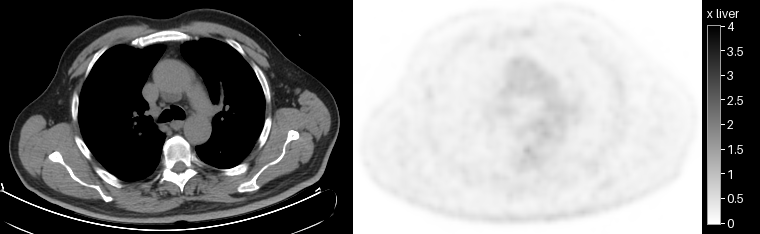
18F-FDG PET/CT, axial slice; left: CT; right: PET, darker meaning more uptake.
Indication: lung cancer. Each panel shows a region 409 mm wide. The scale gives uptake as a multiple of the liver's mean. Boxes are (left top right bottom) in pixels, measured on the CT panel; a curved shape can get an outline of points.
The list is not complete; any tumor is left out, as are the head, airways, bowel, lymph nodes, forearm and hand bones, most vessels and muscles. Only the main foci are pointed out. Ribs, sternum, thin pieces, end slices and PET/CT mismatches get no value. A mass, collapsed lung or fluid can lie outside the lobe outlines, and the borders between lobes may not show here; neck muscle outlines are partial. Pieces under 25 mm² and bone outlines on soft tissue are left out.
Thoracic level.
| Structure | Location | Uptake |
|---|---|---|
| lower lobe of the left lung | (199 135 253 168) | about 0.3 x liver |
| lower lobe of the right lung | outline 163,134 165,137 157,164 146,177 127,182 109,172 148,150 | about 0.3 x liver |
| upper lobe of the left lung | (181 39 265 142) | about 0.2 x liver |
| upper lobe of the right lung | (79 46 163 170) | about 0.3 x liver |
| aorta | (154 60 189 92) and (184 116 211 143) | about 0.7 x liver |
| left paraspinal muscles | (185 176 211 194) | about 0.3 x liver |
| right paraspinal muscles | (150 182 178 199) | about 0.5 x liver |
| left scapula | outline 291,130 295,131 298,134 298,137 290,140 285,145 284,153 279,160 268,165 257,176 257,188 240,190 238,188 240,184 249,181 266,165 276,160 281,155 288,133 | - |
| right scapula | outline 54,152 58,152 61,155 64,163 70,168 72,173 78,179 86,184 98,186 101,191 111,199 108,201 105,200 96,188 83,184 74,179 63,164 50,159 49,156 | - |
| sternum | (140 31 186 44) | - |
| vertebrae (parts of two levels) | (169 137 187 146) and (163 143 195 189) | about 0.7 x liver |
| right ribs | (86 49 104 74) and (72 96 78 119) and (76 139 89 158) and (98 170 120 187) | - |
| left ribs | (228 41 243 53) and (254 68 269 100) and (259 119 270 146) and (222 164 246 175) | - |